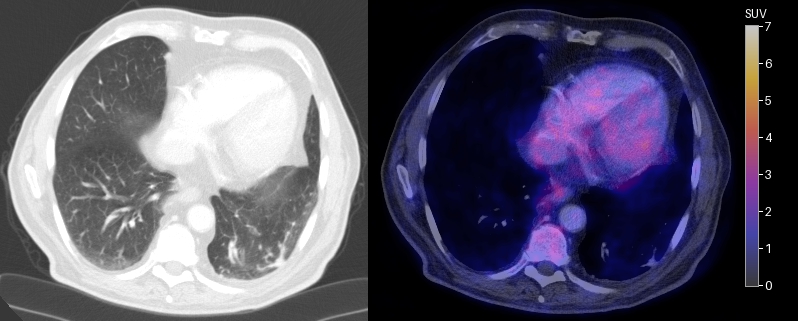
FDG PET/CT, axial view (lung window); left: CT; right: fused PET/CT.
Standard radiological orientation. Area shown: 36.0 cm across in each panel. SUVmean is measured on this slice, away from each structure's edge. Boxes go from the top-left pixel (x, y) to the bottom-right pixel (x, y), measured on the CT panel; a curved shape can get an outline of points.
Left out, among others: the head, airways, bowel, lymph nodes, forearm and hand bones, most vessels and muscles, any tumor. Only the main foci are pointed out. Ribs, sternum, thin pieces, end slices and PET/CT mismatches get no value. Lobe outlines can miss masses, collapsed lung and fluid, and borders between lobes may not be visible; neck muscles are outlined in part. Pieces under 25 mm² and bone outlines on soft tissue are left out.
Thoracic level.
Left lower lobe, (207, 166) to (318, 282), SUVmean about 0.6. Right lower lobe (53, 138) to (174, 270): SUVmean about 0.5. The right middle lobe is at (55, 35) to (169, 159), SUVmean about 0.4. The left upper lobe is at (301, 95) to (320, 170). Myocardium, (221, 83) to (300, 171), SUVmean about 2.0. Right atrium (165, 88) to (211, 160): SUVmean about 2.3. Left ventricle, (230, 98) to (288, 156), SUVmean about 2.2. Right ventricle (196, 65) to (283, 125): SUVmean about 2.0. The aorta is at (187, 205) to (212, 231), SUVmean about 1.4. Inferior vena cava at (158, 143) to (194, 164). Left deep back muscles, (175, 285) to (220, 302), SUVmean about 0.6. Right deep back muscles, (127, 278) to (164, 297), SUVmean about 0.6. Right scapula at (25, 166) to (39, 196). The sternum is at (196, 31) to (223, 44). Vertebrae (parts of three levels) (155, 226) to (195, 265) and (155, 266) to (163, 270) and (153, 269) to (192, 285) and (167, 295) to (171, 301): SUVmean about 2.1. Right ribs: (101, 31) to (126, 48) and (56, 80) to (72, 114) and (47, 138) to (54, 170) and (55, 206) to (74, 254) and (118, 254) to (156, 279). Left ribs: (292, 52) to (311, 77) and (321, 105) to (328, 136) and (319, 158) to (328, 187) and (299, 215) to (315, 250) and (193, 262) to (238, 292).